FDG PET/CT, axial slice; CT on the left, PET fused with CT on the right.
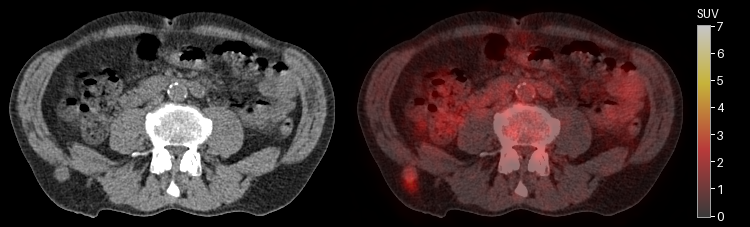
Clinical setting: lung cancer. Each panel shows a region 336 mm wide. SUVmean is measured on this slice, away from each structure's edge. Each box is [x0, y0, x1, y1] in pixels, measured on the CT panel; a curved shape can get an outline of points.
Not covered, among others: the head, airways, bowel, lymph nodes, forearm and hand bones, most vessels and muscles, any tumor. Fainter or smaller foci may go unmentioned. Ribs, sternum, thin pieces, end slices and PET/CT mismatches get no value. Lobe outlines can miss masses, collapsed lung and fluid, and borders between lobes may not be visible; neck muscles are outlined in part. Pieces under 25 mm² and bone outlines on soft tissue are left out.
The slice passes through the abdomen.
| Structure | Location | Uptake |
|---|---|---|
| stomach with its contents | [137, 39, 158, 52] | - |
| aorta | [167, 84, 187, 102] | mean SUV 1.6 |
| IVC | [151, 95, 163, 103] | - |
| left paraspinal muscles | [182, 169, 244, 208] | mean SUV 0.6 |
| right paraspinal muscles | [102, 166, 166, 208] | mean SUV 0.5 |
| left psoas muscle | [208, 107, 241, 154] | mean SUV 0.6 |
| right psoas muscle | [111, 109, 146, 151] | mean SUV 0.8 |
| vertebrae (parts of two levels) | [145, 104, 212, 175] and [133, 152, 147, 155] and [160, 156, 170, 171] and [180, 158, 192, 171] and [168, 183, 178, 194] | mean SUV 1.7 |